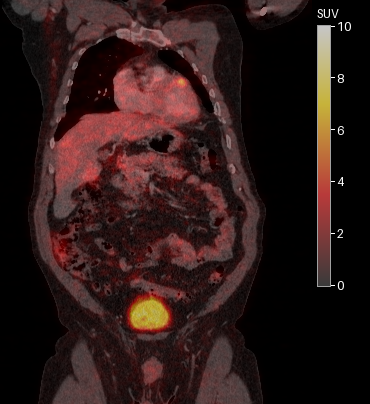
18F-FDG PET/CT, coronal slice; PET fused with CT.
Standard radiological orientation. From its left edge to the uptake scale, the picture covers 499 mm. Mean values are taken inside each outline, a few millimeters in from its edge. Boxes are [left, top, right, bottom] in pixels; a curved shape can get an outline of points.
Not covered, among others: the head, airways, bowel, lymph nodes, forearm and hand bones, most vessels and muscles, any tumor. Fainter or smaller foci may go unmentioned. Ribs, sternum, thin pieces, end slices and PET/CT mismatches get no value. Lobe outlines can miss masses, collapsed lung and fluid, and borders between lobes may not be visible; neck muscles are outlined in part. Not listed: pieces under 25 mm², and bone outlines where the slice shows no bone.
The plane lies in the middle of the trunk.
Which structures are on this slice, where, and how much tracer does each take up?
Anatomy and uptake:
- Bladder: [132, 301, 167, 328]; SUV up to 8.1 here
- Gallbladder: [98, 151, 106, 158]
- Liver: outline 112,112 125,112 141,119 160,122 168,127 157,129 133,140 126,138 110,140 99,146 96,149 96,161 100,166 98,174 95,178 87,180 72,189 70,198 75,204 74,208 62,218 55,217 53,201 56,193 54,179 56,143 84,115 109,114; mean SUV 2.2
- Lower lobe of the right lung: [54, 119, 76, 139]
- Middle lobe of the right lung: [59, 72, 117, 123]; mean SUV 0.6
- Upper lobe of the left lung: outline 160,50 173,51 187,61 192,73 198,78 208,95 212,107 211,111 204,105 190,79 158,55; mean SUV 0.3
- Upper lobe of the right lung: [74, 37, 140, 80]; mean SUV 0.5
- Pancreas: [124, 152, 184, 197]; mean SUV 1.7
- Stomach with its contents: [146, 128, 182, 154]; mean SUV 0.6
- Heart muscle: [150, 74, 199, 123]; mean SUV 2.0
- Right atrium: [112, 67, 140, 112]; mean SUV 2.1
- Left ventricle: [163, 80, 193, 118]; mean SUV 2.3
- Right ventricle: outline 155,65 164,68 168,75 161,78 152,87 149,96 150,112 143,112 141,111 140,91 151,85 147,69; mean SUV 1.8
- Aorta: [141, 76, 147, 80]
- Portal or splenic vein: [132, 168, 153, 178] and [124, 162, 126, 165]
- Right clavicle: [132, 22, 134, 27]
- Sternum: [130, 27, 165, 45]
- Right ribs: [116, 29, 121, 36] and [96, 39, 100, 41] and [79, 48, 84, 53] and [72, 61, 76, 69] and [68, 79, 72, 85] and [63, 95, 67, 103] and [56, 116, 61, 121] and [49, 137, 53, 146] and [49, 164, 52, 171]
- Left ribs: [178, 50, 182, 56] and [192, 63, 196, 70] and [202, 76, 206, 82] and [209, 89, 213, 96] and [214, 102, 219, 114] and [219, 116, 224, 122] and [226, 134, 229, 146] and [230, 164, 234, 172]